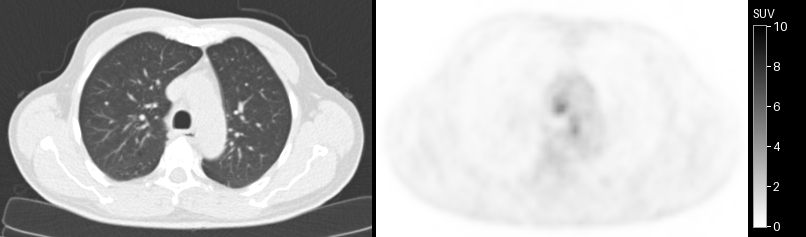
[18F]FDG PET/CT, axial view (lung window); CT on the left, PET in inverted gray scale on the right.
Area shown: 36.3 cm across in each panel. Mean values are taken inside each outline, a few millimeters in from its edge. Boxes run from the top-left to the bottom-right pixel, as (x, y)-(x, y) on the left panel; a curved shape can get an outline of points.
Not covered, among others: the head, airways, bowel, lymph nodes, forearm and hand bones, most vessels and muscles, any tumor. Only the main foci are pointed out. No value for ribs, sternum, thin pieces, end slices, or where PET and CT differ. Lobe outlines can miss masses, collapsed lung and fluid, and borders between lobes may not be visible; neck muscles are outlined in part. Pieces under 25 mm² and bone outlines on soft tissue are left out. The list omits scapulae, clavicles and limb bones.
The slice passes through the chest.
Left lower lobe at (203, 164)-(245, 187). Right lower lobe at (104, 148)-(163, 181). The left upper lobe is at (203, 38)-(291, 184), SUVmean about 0.4. Right upper lobe, (79, 31)-(202, 171), SUVmean about 0.4. The aorta is at (187, 75)-(225, 155), SUVmean about 1.5. Left deep back muscles (181, 188)-(212, 207): SUVmean about 0.7. The right deep back muscles are at (139, 187)-(171, 207), SUVmean about 0.8. Sternum at (179, 27)-(211, 45). Vertebrae (parts of two levels), (176, 138)-(186, 143) and outline (173, 143) (189, 147) (192, 153) (190, 174) (207, 189) (188, 186) (176, 194) (167, 186) (154, 183) (167, 171) (165, 150), SUVmean about 1.7. The right ribs are at (78, 58)-(97, 92) and (73, 119)-(80, 143) and (87, 162)-(111, 184). The left ribs are at (290, 93)-(295, 118) and (278, 145)-(289, 166) and (194, 162)-(202, 175) and (241, 178)-(268, 195).
There is a focus of increased uptake in the chest, near the midline, next to the aorta (peak SUV 4.4 in this picture), at (179, 99)-(189, 113).